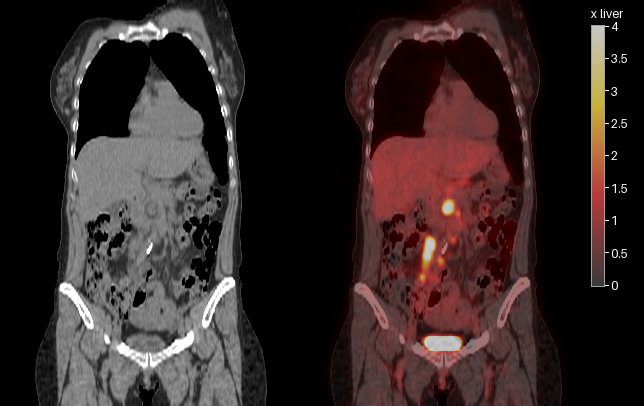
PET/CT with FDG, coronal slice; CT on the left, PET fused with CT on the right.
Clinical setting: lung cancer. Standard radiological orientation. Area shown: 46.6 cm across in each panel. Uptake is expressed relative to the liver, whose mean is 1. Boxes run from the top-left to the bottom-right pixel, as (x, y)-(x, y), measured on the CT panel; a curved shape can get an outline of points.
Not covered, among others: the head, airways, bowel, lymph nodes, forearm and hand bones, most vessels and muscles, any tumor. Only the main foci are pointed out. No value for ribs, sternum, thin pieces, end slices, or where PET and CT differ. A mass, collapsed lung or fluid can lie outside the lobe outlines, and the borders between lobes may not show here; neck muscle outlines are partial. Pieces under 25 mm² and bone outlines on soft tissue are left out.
The plane lies in the front part of the trunk.
Urinary bladder (128, 334)-(165, 352): peak above 4 times the liver's mean, the top of the scale. Gallbladder: (106, 200)-(121, 214). Liver, (77, 137)-(202, 221), here 1.0 times the whole liver's mean. The right lower lobe is at outline (78, 134) (95, 134) (95, 136) (90, 136) (89, 140) (86, 140) (85, 143) (82, 144) (76, 155). The right middle lobe is at (78, 87)-(135, 136), mean uptake 0.2 times the liver's. Left upper lobe (150, 34)-(225, 133): mean uptake 0.2 times the liver's. Right upper lobe, (81, 41)-(149, 93), mean uptake 0.2 times the liver's. Pancreas at (147, 184)-(171, 199). The stomach is at (174, 153)-(213, 199), mean uptake 0.6 times the liver's. Myocardium at outline (172, 103) (189, 103) (190, 106) (200, 112) (204, 127) (198, 136) (183, 136) (178, 130) (173, 130) (170, 127) (166, 121) (166, 112). The right atrium is at (129, 100)-(144, 133), mean uptake 0.7 times the liver's. The left ventricle is at (174, 106)-(199, 133), mean uptake 0.7 times the liver's. The right ventricle is at (144, 81)-(182, 136), mean uptake 0.7 times the liver's. Aorta: (152, 231)-(155, 236). Left external iliac or femoral artery at (180, 319)-(184, 324). Right common iliac artery at (136, 240)-(152, 264). Right external iliac or femoral artery at (113, 319)-(116, 327). The left external iliac or femoral vein is at (178, 325)-(184, 336). Right external iliac or femoral vein at (113, 325)-(120, 339). The pulmonary artery is at (163, 81)-(166, 83). Left gluteus medius, (224, 297)-(234, 327), mean uptake 0.2 times the liver's. The right gluteus medius is at (62, 309)-(65, 318). The left gluteus minimus is at (215, 297)-(228, 330), mean uptake 0.2 times the liver's. Right gluteus minimus: (65, 297)-(77, 327). Left iliopsoas (185, 294)-(212, 358): mean uptake 0.3 times the liver's. Right iliopsoas (83, 300)-(110, 361): mean uptake 0.4 times the liver's. Left acetabulum and pubic bone, outline (188, 334) (193, 334) (190, 346) (184, 346) (178, 352) (166, 355) (165, 358) (162, 358) (161, 361) (154, 365) (154, 368) (150, 368) (150, 353) (162, 353) (167, 347) (172, 346) (174, 340) (183, 340), mean uptake 0.7 times the liver's. Left ilium outline (225, 278) (231, 278) (234, 281) (233, 286) (229, 286) (225, 293) (221, 294) (215, 303) (209, 324) (203, 327) (202, 319) (205, 309) (216, 293) (217, 287): mean uptake 0.6 times the liver's. Right ilium outline (65, 281) (66, 284) (70, 284) (73, 287) (91, 315) (92, 327) (86, 327) (78, 306) (75, 305) (70, 296) (62, 293) (62, 290) (59, 289) (60, 284) (64, 284): mean uptake 0.7 times the liver's. Right pubic bone (118, 344)-(147, 368): mean uptake 0.7 times the liver's. Right acetabulum and superior pubic ramus: (106, 337)-(107, 343). The sternum is at (124, 22)-(159, 40). The right ribs are at (100, 44)-(103, 46) and (86, 62)-(89, 68) and (77, 78)-(82, 83) and (75, 100)-(77, 108) and (73, 122)-(77, 130) and (71, 144)-(74, 155) and (72, 172)-(76, 180). The left ribs are at (183, 34)-(190, 40) and (200, 50)-(204, 58) and (209, 66)-(214, 74) and (216, 84)-(220, 96) and (221, 106)-(226, 115) and (227, 131)-(231, 140) and (229, 156)-(232, 168).
Further areas of uptake in the abdomen or pelvis: (127, 237)-(140, 268), (147, 200)-(158, 214), (125, 272)-(129, 280) and (144, 256)-(147, 264); highest among them: peak above 4 times the liver's mean, the top of the scale.